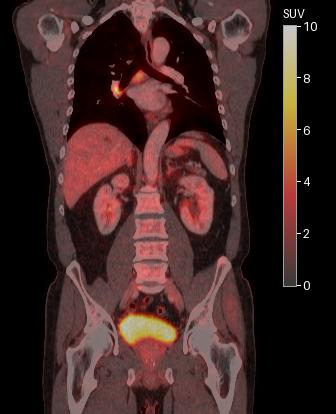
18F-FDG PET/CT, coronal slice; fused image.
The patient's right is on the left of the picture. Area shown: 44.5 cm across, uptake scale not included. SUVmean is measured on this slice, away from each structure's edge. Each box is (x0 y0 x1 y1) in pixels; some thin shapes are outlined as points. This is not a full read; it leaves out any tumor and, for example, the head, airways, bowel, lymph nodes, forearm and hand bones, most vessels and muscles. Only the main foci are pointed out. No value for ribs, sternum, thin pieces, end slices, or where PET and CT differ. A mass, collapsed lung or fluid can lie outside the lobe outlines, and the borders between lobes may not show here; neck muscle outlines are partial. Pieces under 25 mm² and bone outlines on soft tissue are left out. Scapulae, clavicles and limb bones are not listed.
The plane lies in the middle of the trunk.
Left adrenal gland at (166 163 177 175). Right adrenal gland: (120 155 132 168). The left kidney is at (180 176 212 233), SUVmean 2.6, similar to the liver. Right kidney (93 185 121 235) and (111 174 128 188): SUVmean 2.5, similar to the liver. Liver (63 124 132 207) and (185 133 196 136): SUVmean 2.6. The left lower lobe is at (166 81 224 141), SUVmean 0.6, well below the liver. Right lower lobe, (68 82 146 149), SUVmean 0.6, well below the liver. Left upper lobe (153 19 212 81) and (175 86 180 87): SUVmean 0.5, well below the liver. The right upper lobe is at (75 15 138 89), SUVmean 0.5, well below the liver. The pancreas is at (187 167 205 175). Spleen, outline 178,139 199,140 204,144 208,144 220,157 226,170 226,179 218,179 211,173 202,162 199,150 195,147 191,145 174,145 175,140, SUVmean 1.7, below the liver. The stomach is at (164 146 184 158), SUVmean 2.1, below the liver. The left atrium is at (130 84 163 110), SUVmean 1.9, below the liver. Aorta (143 122 168 183) and (152 37 168 63): SUVmean 2.0, below the liver. Left iliac or femoral vein, (164 277 182 310), SUVmean 1.9, below the liver. Right iliac or femoral vein, (120 279 135 308), SUVmean 1.8, below the liver. Portal and splenic vein at (185 161 192 166). Pulmonary artery, (161 66 184 81), SUVmean 1.8, below the liver. Left gluteus medius, (222 272 241 338), SUVmean 1.4. Right gluteus medius (56 279 72 349): SUVmean 0.7. The left gluteus minimus is at (213 290 229 338), SUVmean 1.0. The right gluteus minimus is at (68 287 85 342), SUVmean 0.9. Left iliopsoas outline 164,204 168,204 169,209 176,217 189,245 191,278 195,279 197,274 206,268 215,268 212,284 201,301 197,302 192,308 188,308 183,299 181,288 170,273 169,251 167,250 169,234 166,231 167,214: SUVmean 0.9. The right iliopsoas is at (84 215 133 312), SUVmean 0.9. Left hip bone, outline 220,257 227,259 231,267 224,274 213,296 210,317 212,318 212,325 215,326 215,331 199,331 193,334 188,342 186,341 186,347 189,349 185,353 183,351 185,326 190,313 197,303 202,301 213,284 and (164 367 172 383), SUVmean 1.1. Right hip bone outline 71,260 75,260 78,264 81,284 90,297 107,313 114,326 116,342 118,343 116,348 118,351 116,353 113,351 114,343 111,344 107,336 100,332 91,332 89,334 85,331 87,323 85,303 73,279 66,273 66,268 and (127 369 135 385): SUVmean 1.0. Sacrum at (138 285 162 293). Vertebrae (parts of 8 levels) (136 0 149 3) and (132 2 151 18) and (134 19 147 29) and (142 187 151 190) and (134 193 163 213) and (134 217 166 237) and (134 242 166 259) and (134 262 166 282): SUVmean 2.4. The right ribs are at (117 4 131 10) and (100 9 114 23) and (82 32 90 38) and (73 49 78 57) and (68 66 74 72) and (68 79 72 85) and (68 90 74 98) and (67 107 72 115) and (63 126 67 134) and (60 146 63 158) and (58 174 62 183) and (59 206 63 214). Left ribs at outline 159,6 169,9 170,13 178,17 179,19 182,19 184,23 175,20 167,12 163,12 162,10 152,10 152,7 and (194 34 202 42) and (206 51 210 57) and (211 66 217 72) and (213 77 218 85) and (216 92 221 98) and (218 105 223 113) and (222 120 226 128) and (225 140 229 151) and (230 165 233 173) and (232 195 235 205).
On PET there is increased uptake at (188 214 190 218), in or next to the left kidney (peak SUV 4.4 in this picture). Increased uptake in or close to the right kidney lies at (106 206 110 211); peak SUV 4.8 in this picture.
There is a focus of increased uptake in the chest, right of the midline, next to the right lower lobe (peak SUV 6.8 in this picture), at (112 86 121 95). Focal uptake in the chest, near the midline, at (134 71 142 81): peak SUV 5.5 in this picture.
Further areas of uptake in the abdomen or pelvis: (118 313 176 344); peak SUV 9.8 in this picture.